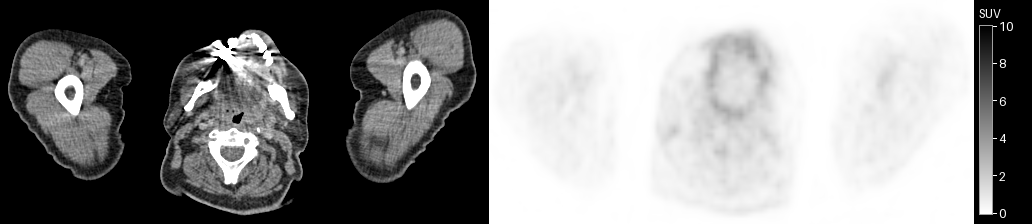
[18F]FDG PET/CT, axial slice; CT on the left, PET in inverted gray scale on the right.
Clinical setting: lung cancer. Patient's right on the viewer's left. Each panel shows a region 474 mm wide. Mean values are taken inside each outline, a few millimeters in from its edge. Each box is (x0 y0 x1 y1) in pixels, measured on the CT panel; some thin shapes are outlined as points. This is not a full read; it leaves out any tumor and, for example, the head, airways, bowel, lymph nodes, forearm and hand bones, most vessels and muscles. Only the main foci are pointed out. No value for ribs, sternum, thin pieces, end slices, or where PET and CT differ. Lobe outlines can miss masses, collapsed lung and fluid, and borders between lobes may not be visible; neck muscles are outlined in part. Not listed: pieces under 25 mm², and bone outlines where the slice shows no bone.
Level of the upper cervical spine.
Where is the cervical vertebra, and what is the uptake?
At (209 129 258 183); SUVmean 1.2.
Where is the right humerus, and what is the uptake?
At (55 74 82 115); SUVmean 0.9.
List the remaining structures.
Left humerus: (403 59 430 109); SUVmean 0.6
Focal uptake at the level of the upper neck, over 4 cm in front of the spine, at (246 39 266 58): peak SUV 3.7 in this picture. Focal uptake at the level of the upper neck, over 4 cm in front of the spine, near the midline, at (221 55 228 77): peak SUV 3.4 in this picture.